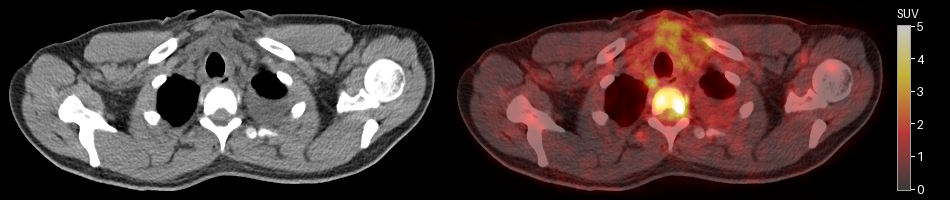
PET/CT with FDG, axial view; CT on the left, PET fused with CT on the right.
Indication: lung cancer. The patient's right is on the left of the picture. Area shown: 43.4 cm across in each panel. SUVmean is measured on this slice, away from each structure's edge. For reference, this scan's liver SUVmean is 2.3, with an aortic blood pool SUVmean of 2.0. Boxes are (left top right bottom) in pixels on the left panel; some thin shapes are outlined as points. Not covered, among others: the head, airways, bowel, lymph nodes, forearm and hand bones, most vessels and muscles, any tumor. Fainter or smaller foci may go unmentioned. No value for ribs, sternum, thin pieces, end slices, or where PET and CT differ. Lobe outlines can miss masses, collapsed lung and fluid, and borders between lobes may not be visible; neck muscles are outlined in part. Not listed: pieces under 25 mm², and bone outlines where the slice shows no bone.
Level of the thoracic inlet.
Left upper lobe: (254 72 276 79). Right upper lobe, (157 76 198 124), SUVmean 0.7, well below the liver. Left thyroid lobe: (216 42 231 67). Right thyroid lobe: (199 41 215 54). Left deep back muscles (228 129 256 156): SUVmean 0.9. Right deep back muscles (185 128 218 156): SUVmean 0.8. Left clavicle, (256 37 293 59), SUVmean 1.4. Right clavicle, (149 38 178 62), SUVmean 1.2. Left humerus, (364 59 404 102), SUVmean 0.7. Left scapula (338 87 381 112) and (360 118 377 147): SUVmean 1.1. Right scapula, outline 69,96 76,97 114,130 95,134 94,146 99,160 96,166 91,164 90,155 80,140 79,126 59,115 60,104, SUVmean 1.1. Vertebrae (parts of two levels), (204 90 236 113) and outline 201,119 210,121 215,127 226,127 235,119 239,119 240,123 228,133 223,147 221,147 217,134 203,126 200,123 and (246 128 254 136), SUVmean 4.0. Right ribs at (153 76 165 87) and (145 113 159 124). Left ribs: (277 72 292 84) and (293 103 304 116) and (258 129 276 135).
A focus of increased uptake lies in the lower neck or upper chest, right of the midline, next to the right upper lobe, at (199 78 208 86); peak SUV 4.7 in this picture. There is a focus of increased uptake in the lower neck or upper chest, near the midline (peak SUV 3.3 in this picture), at (217 25 231 31).